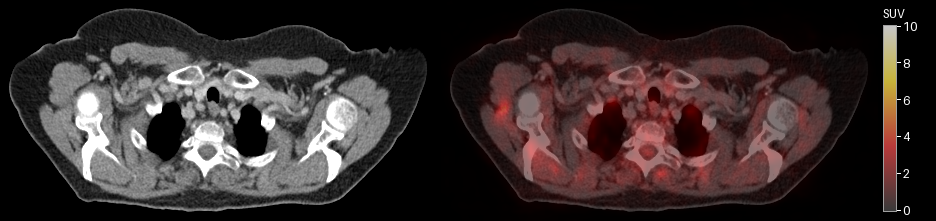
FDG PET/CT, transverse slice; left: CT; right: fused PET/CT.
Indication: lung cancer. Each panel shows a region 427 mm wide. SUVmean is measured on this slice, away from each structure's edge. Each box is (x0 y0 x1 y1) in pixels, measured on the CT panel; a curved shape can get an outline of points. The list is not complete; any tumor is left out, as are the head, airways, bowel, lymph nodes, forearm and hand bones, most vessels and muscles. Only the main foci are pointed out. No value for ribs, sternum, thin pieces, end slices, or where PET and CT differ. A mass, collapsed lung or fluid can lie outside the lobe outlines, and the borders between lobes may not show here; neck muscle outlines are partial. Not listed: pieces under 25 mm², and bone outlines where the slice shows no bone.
Level of the thoracic inlet.
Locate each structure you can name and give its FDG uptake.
| Structure | Location | Uptake |
|---|---|---|
| left upper lobe | (236 107 264 155) | - |
| right upper lobe | (148 105 182 156) | SUVmean about 0.8 |
| left thyroid lobe | (212 79 231 96) | - |
| right thyroid lobe | (194 81 211 100) | - |
| left deep back muscles | (210 165 236 187) | SUVmean about 2.1 |
| right deep back muscles | (171 162 199 186) | SUVmean about 1.6 |
| left clavicle | (231 70 258 87) | SUVmean about 1.1 |
| right clavicle | (167 66 202 83) | SUVmean about 1.2 |
| left humerus | (325 98 356 132) | SUVmean about 0.4 |
| right humerus | (77 91 100 115) | SUVmean about 0.5 |
| left scapula | outline 324,120 344,132 341,138 328,145 342,159 337,173 328,181 327,162 321,152 300,161 | SUVmean about 1.1 |
| right scapula | (75 113 111 179) | SUVmean about 1.3 |
| vertebrae (parts of two levels) | (194 122 222 141) and outline 196,140 202,142 196,152 203,160 210,160 216,155 217,148 214,145 218,144 223,153 236,160 238,167 233,169 227,164 216,163 203,175 195,161 183,156 183,153 193,149 | SUVmean about 1.8 |
| right ribs | (146 105 161 115) and (131 130 145 149) | - |
| left ribs | (262 116 273 129) and (225 145 238 155) and (243 151 275 166) | - |
Focal uptake at the level of the lower neck or upper chest, 14 cm right of the midline, at (57 103 66 115): peak SUV 4.2 in this picture.